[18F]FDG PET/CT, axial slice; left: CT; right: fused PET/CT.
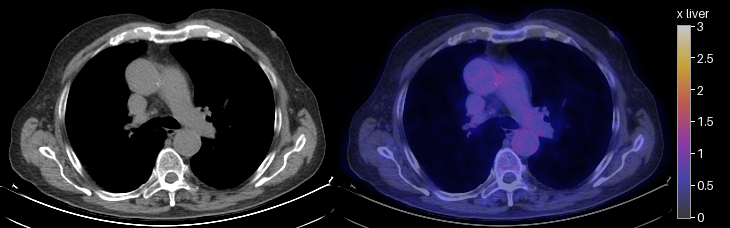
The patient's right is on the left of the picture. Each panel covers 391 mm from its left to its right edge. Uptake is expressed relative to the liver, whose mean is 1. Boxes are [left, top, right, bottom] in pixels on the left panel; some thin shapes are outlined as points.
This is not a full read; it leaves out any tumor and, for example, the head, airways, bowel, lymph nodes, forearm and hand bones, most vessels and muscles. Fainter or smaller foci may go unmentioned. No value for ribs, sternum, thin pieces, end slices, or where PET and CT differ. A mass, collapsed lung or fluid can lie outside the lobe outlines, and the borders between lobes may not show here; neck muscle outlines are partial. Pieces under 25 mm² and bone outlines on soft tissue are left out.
The slice passes through the chest.
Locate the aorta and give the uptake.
At [126, 60, 159, 93] and [173, 129, 200, 155]; about 0.8 x liver.
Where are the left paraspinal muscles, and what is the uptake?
At [176, 191, 204, 204]; about 0.4 x liver.
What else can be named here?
Upper lobe of the left lung: [171, 42, 273, 142]; about 0.2 x liver
Left ribs: [228, 38, 242, 49] and [261, 64, 275, 85] and [274, 111, 280, 131] and [252, 155, 273, 181]
Lower lobe of the right lung: [87, 130, 164, 192]; about 0.2 x liver
Pulmonary artery: [161, 70, 211, 134]; about 0.7 x liver
Right scapula: outline 41,147 48,147 54,153 62,168 63,174 68,180 78,187 88,189 90,194 69,182 62,175 58,163 53,158 43,154 40,151
Vertebrae (parts of two levels): [144, 149, 196, 197] and [169, 191, 174, 205]
Lower lobe of the left lung: [191, 137, 269, 188]; about 0.2 x liver
Upper lobe of the right lung: [66, 43, 144, 162]; about 0.2 x liver
Right ribs: [94, 43, 110, 54] and [59, 86, 68, 117] and [67, 149, 81, 174] and [151, 172, 155, 178] and [99, 190, 137, 199]
Sternum: [151, 29, 187, 43]
Left scapula: outline 301,135 304,137 304,143 301,148 292,151 286,157 285,165 281,170 269,179 256,185 259,180 271,176 283,165 285,154 295,146 297,139
Right paraspinal muscles: [140, 191, 167, 206]; about 0.5 x liver